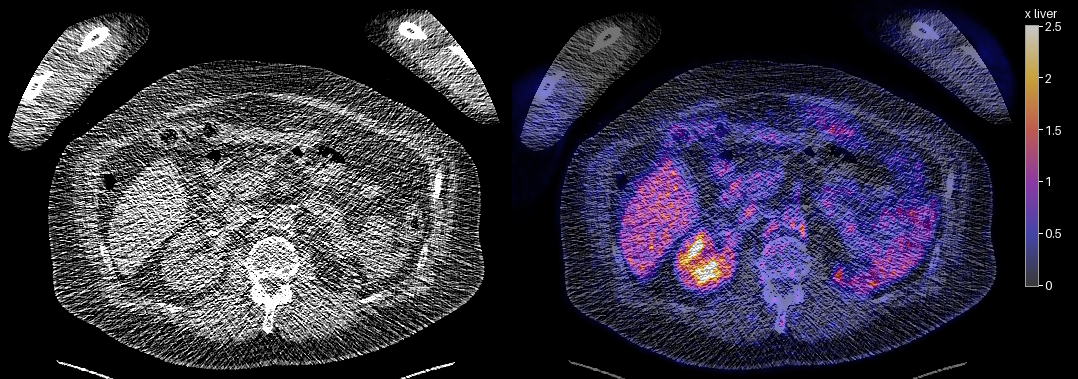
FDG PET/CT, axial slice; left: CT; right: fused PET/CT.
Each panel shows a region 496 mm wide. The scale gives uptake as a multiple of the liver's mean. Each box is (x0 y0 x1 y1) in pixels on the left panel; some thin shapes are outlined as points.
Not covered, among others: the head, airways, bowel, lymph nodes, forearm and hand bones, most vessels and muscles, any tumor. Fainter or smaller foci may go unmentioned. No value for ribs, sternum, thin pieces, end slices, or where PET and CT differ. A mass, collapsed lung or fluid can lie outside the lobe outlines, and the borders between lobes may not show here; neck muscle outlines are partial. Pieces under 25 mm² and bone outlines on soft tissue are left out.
Abdominal level.
Anatomy and uptake:
- Gallbladder: (181 164 200 192)
- Right kidney: (161 230 223 293); mean uptake 1.8 times the liver's
- Liver: (107 158 188 278); mean uptake on this slice 1.0 times the whole liver's mean
- Pancreas: (222 169 264 201); mean uptake 0.6 times the liver's
- Aorta: (267 210 291 232); mean uptake 0.8 times the liver's
- Inferior vena cava: (224 204 251 221); mean uptake 0.9 times the liver's
- Left deep back muscles: (279 296 347 338); mean uptake 0.2 times the liver's
- Right deep back muscles: (197 297 261 339); mean uptake 0.2 times the liver's
- Left psoas: (300 254 313 282)
- Right psoas: (229 252 244 282); mean uptake 0.2 times the liver's
- Vertebrae (parts of two levels): (247 237 296 300) and (281 285 291 301) and (257 292 287 333); mean uptake 0.5 times the liver's
- Right ribs: (100 243 108 261) and (159 303 181 310)
- Left ribs: (418 247 427 265) and (363 292 380 301)
Increased uptake in or close to the right kidney lies at (170 238 190 262) and (180 260 207 282); highest among them: peak above 2.5 times the liver's mean, the top of the scale.